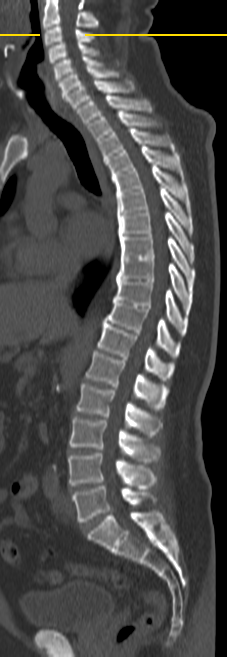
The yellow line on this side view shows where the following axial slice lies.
The line crosses the C3 vertebral body.
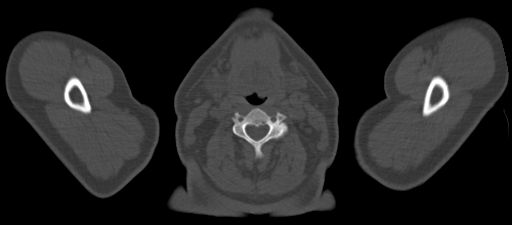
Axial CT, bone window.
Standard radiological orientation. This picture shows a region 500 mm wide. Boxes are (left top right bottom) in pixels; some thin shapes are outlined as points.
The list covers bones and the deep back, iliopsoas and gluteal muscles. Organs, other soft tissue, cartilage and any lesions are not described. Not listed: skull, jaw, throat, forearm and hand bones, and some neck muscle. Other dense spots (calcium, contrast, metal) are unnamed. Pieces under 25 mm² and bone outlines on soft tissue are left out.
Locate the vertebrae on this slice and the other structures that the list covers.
The C3 vertebra is at (232 109 287 157). Left humerus: (423 74 450 116). Right humerus: (63 75 90 113).